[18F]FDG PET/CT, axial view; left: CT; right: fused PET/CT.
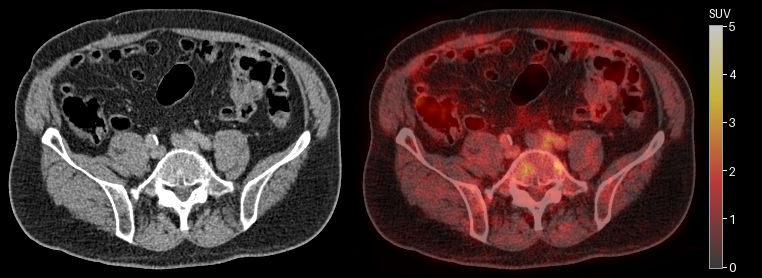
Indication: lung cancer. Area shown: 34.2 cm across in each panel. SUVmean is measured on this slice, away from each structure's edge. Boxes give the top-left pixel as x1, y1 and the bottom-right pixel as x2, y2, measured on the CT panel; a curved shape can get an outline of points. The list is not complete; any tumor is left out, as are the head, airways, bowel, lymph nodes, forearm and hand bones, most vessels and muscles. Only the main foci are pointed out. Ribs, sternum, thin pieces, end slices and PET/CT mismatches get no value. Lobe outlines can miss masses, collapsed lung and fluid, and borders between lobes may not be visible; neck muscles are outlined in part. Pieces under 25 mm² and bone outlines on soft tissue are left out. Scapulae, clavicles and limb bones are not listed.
Pelvis.
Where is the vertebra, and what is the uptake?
At x1=139 y1=150 x2=232 y2=229; SUVmean about 1.7.
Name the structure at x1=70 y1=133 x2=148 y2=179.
Right iliopsoas, SUVmean about 1.1.
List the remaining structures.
Right deep back muscles: x1=138 y1=208 x2=178 y2=249; SUVmean about 0.8
Left hip bone: outline 304,131 309,131 308,144 263,185 255,219 244,230 241,194 245,185 283,159; SUVmean about 1.1
Left iliac artery: x1=187 y1=131 x2=211 y2=149
Sacrum: x1=132 y1=190 x2=138 y2=199
Left gluteus medius: x1=259 y1=153 x2=308 y2=212; SUVmean about 0.7
Left iliac vein: x1=172 y1=134 x2=198 y2=150
Left deep back muscles: x1=192 y1=208 x2=237 y2=244; SUVmean about 0.8
Right iliac artery: x1=145 y1=134 x2=157 y2=147
Right hip bone: outline 50,126 60,134 68,156 99,179 117,183 126,191 134,220 132,242 116,235 115,211 101,185 68,164 51,145 42,141; SUVmean about 1.2
Left psoas: x1=213 y1=131 x2=246 y2=173; SUVmean about 1.1
Right gluteus medius: x1=41 y1=148 x2=112 y2=226; SUVmean about 0.8
Left iliacus: x1=249 y1=165 x2=260 y2=176
Right iliac vein: x1=150 y1=145 x2=164 y2=158